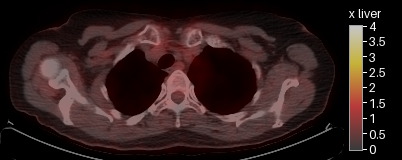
PET/CT with FDG, axial view; PET fused with CT.
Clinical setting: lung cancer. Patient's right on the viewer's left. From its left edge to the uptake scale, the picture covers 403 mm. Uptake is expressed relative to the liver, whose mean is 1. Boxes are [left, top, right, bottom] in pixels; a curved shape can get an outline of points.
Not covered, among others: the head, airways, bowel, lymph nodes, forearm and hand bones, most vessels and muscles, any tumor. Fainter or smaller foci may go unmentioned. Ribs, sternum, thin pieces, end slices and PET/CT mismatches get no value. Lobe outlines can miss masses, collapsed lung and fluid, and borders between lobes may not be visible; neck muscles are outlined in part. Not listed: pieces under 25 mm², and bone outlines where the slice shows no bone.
Thoracic level.
| Structure | Location | Uptake |
|---|---|---|
| upper lobe of the left lung | [189, 47, 254, 113] | about 0.2 x liver |
| upper lobe of the right lung | [107, 50, 166, 113] | about 0.2 x liver |
| left paraspinal muscles | [181, 110, 204, 127] | about 0.4 x liver |
| right paraspinal muscles | [148, 111, 173, 127] | about 0.4 x liver |
| left clavicle | [185, 29, 204, 46] | about 0.5 x liver |
| right clavicle | [134, 26, 160, 44] | about 0.5 x liver |
| right humerus | [39, 57, 65, 82] | - |
| left scapula | outline 289,77 296,77 298,83 284,93 281,125 274,125 276,115 272,111 236,123 238,119 266,108 277,98 282,82 | - |
| right scapula | outline 66,70 84,96 109,114 111,120 103,114 93,112 83,103 74,101 68,112 71,122 63,121 57,105 65,91 54,88 49,82 | about 0.3 x liver |
| vertebrae (parts of two levels) | [167, 71, 189, 87] and outline 184,88 187,89 188,96 200,106 202,113 191,107 166,107 157,114 151,113 166,96 168,89 176,89 169,96 173,103 180,104 185,97 181,90 and [174, 108, 181, 126] | - |
| right ribs | [115, 45, 132, 63] and [159, 85, 165, 97] and [102, 87, 108, 99] and [112, 110, 120, 117] and [127, 111, 146, 123] | - |
| left ribs | [211, 39, 225, 47] and [252, 64, 259, 78] and [190, 86, 195, 99] and [253, 91, 259, 103] and [216, 113, 241, 121] | - |